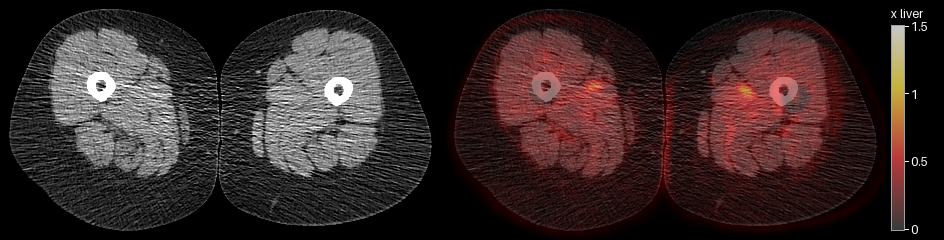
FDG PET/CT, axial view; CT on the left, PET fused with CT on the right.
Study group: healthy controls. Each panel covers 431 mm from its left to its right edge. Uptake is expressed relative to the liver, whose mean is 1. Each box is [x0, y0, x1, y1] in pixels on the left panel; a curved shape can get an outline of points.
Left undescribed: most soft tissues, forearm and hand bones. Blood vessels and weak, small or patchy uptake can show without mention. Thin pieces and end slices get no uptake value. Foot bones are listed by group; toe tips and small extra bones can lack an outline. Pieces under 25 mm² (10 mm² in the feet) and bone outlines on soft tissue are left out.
Thigh level.
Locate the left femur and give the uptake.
At [324, 76, 352, 105]; mean uptake 0.3 times the liver's.
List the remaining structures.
Right femur: [86, 71, 115, 101]; mean uptake 0.2 times the liver's